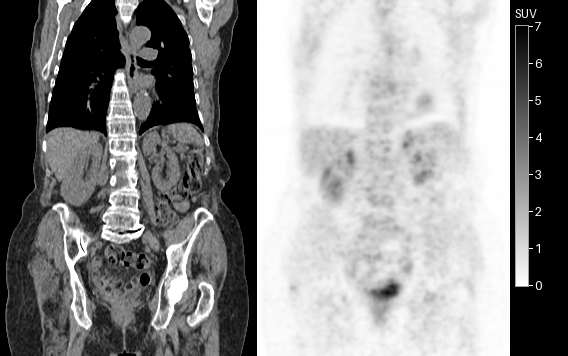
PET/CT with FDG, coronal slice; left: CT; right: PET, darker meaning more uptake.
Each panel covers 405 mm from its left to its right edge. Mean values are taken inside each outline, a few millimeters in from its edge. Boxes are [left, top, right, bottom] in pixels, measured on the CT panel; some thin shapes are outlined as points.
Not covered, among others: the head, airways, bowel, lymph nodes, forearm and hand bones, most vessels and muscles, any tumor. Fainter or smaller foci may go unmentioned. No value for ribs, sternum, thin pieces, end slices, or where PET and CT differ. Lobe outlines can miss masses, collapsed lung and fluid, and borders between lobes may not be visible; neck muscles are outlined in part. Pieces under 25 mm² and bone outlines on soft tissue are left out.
The plane lies in the middle of the trunk.
Anatomy and uptake:
- Left kidney: [142, 131, 179, 190]; SUVmean about 2.1
- Right kidney: [60, 142, 101, 205]; SUVmean about 2.4
- Liver: [47, 127, 98, 179]; SUVmean about 1.6
- Left lower lobe: [139, 82, 202, 132]; SUVmean about 0.6
- Right lower lobe: [46, 52, 121, 134]; SUVmean about 0.5
- Left upper lobe: [136, 0, 194, 102]; SUVmean about 0.5
- Right upper lobe: [60, 0, 118, 66]; SUVmean about 0.4
- Pancreas: [176, 146, 186, 156]
- Spleen: [168, 124, 202, 145]; SUVmean about 1.5
- Aorta: [134, 90, 150, 119] and [130, 26, 149, 50]; SUVmean about 1.1
- Left iliac vein: [143, 230, 159, 250]; SUVmean about 1.4
- Pulmonary artery: [142, 49, 156, 61]; SUVmean about 1.0
- Right gluteus maximus: [30, 255, 56, 301] and [44, 322, 62, 355]; SUVmean about 0.6
- Left gluteus medius: [197, 221, 225, 280]; SUVmean about 0.8
- Right gluteus medius: [36, 210, 61, 261]; SUVmean about 0.8
- Left gluteus minimus: [187, 240, 196, 273]
- Left iliacus: [165, 214, 194, 243]; SUVmean about 1.2
- Left psoas: [139, 154, 153, 216]; SUVmean about 1.1
- Right psoas: [98, 152, 104, 181]
- Right iliacus: [73, 217, 78, 224]
- Left ilium, acetabulum and ischium: outline 197,208 206,208 212,218 205,220 197,230 188,249 184,266 187,281 186,288 182,290 178,301 173,304 173,312 165,327 155,329 151,322 158,308 160,283 167,269 166,249 168,245 178,244 187,237 195,224 193,214; SUVmean about 0.9
- Right ilium and ischium: outline 56,202 63,202 67,206 67,226 79,229 79,246 84,254 75,260 72,264 72,269 84,290 84,310 91,322 86,329 79,325 71,308 73,303 71,272 65,258 65,232 60,215 58,211 52,209; SUVmean about 0.8
- Sacrum: [101, 229, 140, 243] and [80, 230, 93, 250]; SUVmean about 1.6
- Left femur: [187, 283, 212, 325] and [182, 289, 185, 293]; SUVmean about 0.4
- Left humerus: [202, 0, 218, 6]
- Left scapula: [195, 0, 212, 25] and [184, 0, 188, 1]; SUVmean about 0.7
- Right scapula: outline 56,0 70,1 65,3 58,13 58,33 45,80 42,76 43,67 52,53 57,33 58,4; SUVmean about 0.8
- Vertebrae (parts of 13 levels): [116, 0, 137, 8] and [119, 6, 133, 18] and [122, 19, 129, 23] and [115, 73, 122, 76] and [113, 77, 126, 89] and [110, 90, 129, 102] and [107, 105, 133, 119] and [107, 120, 135, 136] and [109, 139, 135, 155] and [122, 156, 135, 171] and [110, 159, 114, 168] and [122, 174, 136, 190] and [110, 176, 114, 184] and [109, 191, 138, 211] and [102, 212, 142, 229]; SUVmean about 1.7
- Right ribs: [80, 0, 89, 10] and [69, 22, 73, 29] and [62, 37, 65, 46] and [59, 51, 61, 59] and [54, 66, 58, 74] and [51, 79, 53, 87] and [48, 94, 51, 102] and [44, 112, 47, 125] and [42, 141, 45, 151]
- Left ribs: [177, 15, 184, 23] and [188, 36, 192, 42] and [191, 51, 193, 59] and [193, 66, 195, 74] and [193, 79, 197, 87] and [194, 94, 198, 104] and [198, 111, 202, 123] and [204, 135, 208, 145] and [207, 157, 209, 164]
There is also increased uptake at [115, 283, 140, 299] (peak SUV 6.6 in this picture).